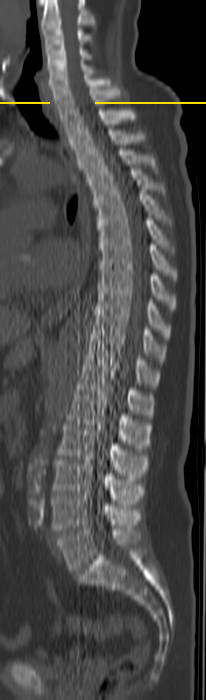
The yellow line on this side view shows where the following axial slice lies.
The line runs through the body of C7.
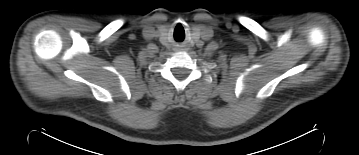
Transverse CT slice, soft-tissue window.
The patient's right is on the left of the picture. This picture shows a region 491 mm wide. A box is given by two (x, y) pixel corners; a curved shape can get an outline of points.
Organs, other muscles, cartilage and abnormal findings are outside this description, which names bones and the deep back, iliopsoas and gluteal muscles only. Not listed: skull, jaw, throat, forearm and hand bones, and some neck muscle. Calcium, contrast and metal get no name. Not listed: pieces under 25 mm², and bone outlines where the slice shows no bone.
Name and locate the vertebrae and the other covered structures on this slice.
C7 at (149, 54)-(200, 90) and (200, 63)-(214, 71). Part of T1 at (205, 76)-(211, 81). The left clavicle is at (241, 17)-(267, 39). The right clavicle is at (99, 20)-(121, 41). The left humerus is at (307, 28)-(324, 46). Right humerus at (34, 29)-(62, 59). The left scapula is at outline (303, 64) (306, 64) (303, 69) (282, 78) (270, 94) (258, 95) (260, 90) (269, 82) (289, 69) and (275, 34)-(300, 51) and outline (254, 66) (258, 67) (250, 70) (244, 76) (244, 87) (237, 94) (236, 83) (238, 78) (245, 71) (245, 69). Right scapula: (61, 30)-(89, 60) and outline (67, 70) (71, 70) (83, 79) (106, 90) (110, 94) (110, 100) (98, 99) (86, 83) (68, 77) (64, 72) and outline (104, 66) (115, 67) (116, 71) (124, 78) (127, 84) (129, 96) (119, 83) (120, 79) (118, 76) (112, 71) (102, 67). Left paraspinal muscles (part): (186, 81)-(210, 104). Right paraspinal muscles (part): (151, 79)-(173, 103).